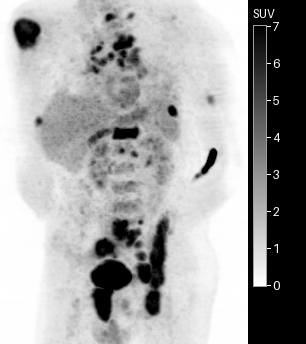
FDG PET maximum intensity projection (MIP), left anterior oblique view, rotated 35°, shoulders to thighs, in inverted gray scale.
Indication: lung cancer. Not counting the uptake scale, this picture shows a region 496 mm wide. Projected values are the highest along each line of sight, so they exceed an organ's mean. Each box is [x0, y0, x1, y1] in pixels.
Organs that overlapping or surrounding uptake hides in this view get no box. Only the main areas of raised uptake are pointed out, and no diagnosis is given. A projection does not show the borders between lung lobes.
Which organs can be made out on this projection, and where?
The liver is at [35, 94, 122, 179], projected value about SUV 2.6. The spleen is at [136, 100, 181, 143], projected value about SUV 2.7. Left kidney [133, 130, 176, 185]: peak SUV 5.6 in this picture. Right kidney [84, 134, 115, 192]: peak SUV 5.3 in this picture.
An area of increased uptake lies at the level of the abdomen, 20 cm left of the midline, covering [194, 148, 217, 179]; peak above SUV 7, the top of the scale. An area of increased uptake lies over the right hip bone, covering [89, 287, 114, 323]; peak above SUV 7, the top of the scale. Increased uptake over the spine covers [111, 125, 140, 140] (peak above SUV 7, the top of the scale). A focus of increased uptake lies over a left rib, at [166, 104, 178, 117]; peak above SUV 7, the top of the scale. Increased uptake over the right hip bone covers [93, 236, 122, 260] (peak above SUV 7, the top of the scale). Increased uptake in the chest, near the midline covers [81, 32, 149, 80] (peak above SUV 7, the top of the scale).
Further areas of uptake project over the abdomen or pelvis at [88, 258, 136, 291]; peak above SUV 7, the top of the scale.